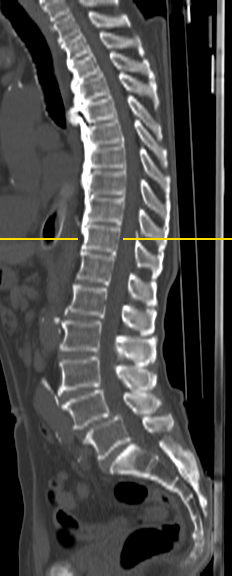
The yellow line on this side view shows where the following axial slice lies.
Level: T11.
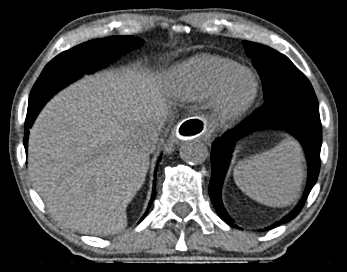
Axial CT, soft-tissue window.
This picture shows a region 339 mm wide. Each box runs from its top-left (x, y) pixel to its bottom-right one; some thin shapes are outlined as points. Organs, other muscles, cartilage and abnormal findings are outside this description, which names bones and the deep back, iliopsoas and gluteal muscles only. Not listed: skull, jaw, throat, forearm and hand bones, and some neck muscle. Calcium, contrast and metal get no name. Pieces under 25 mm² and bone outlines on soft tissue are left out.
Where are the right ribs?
At (55, 43) to (64, 51) and (18, 95) to (26, 121) and (17, 144) to (25, 164) and (30, 190) to (42, 211) and (135, 201) to (161, 231) and (81, 236) to (106, 246).
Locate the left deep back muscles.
At (187, 229) to (250, 249).
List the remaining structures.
Right deep back muscles: (123, 227) to (176, 249)
Part of T10: (175, 233) to (186, 249)
Left ribs: outline (286, 42) (296, 50) (297, 54) (305, 62) (308, 74) (304, 74) (287, 55) (281, 52) (286, 49) (284, 44) and (320, 101) to (328, 126) and (321, 142) to (327, 161) and (308, 184) to (319, 204) and (204, 202) to (228, 229) and (260, 225) to (285, 238)
T11 vertebra: (151, 165) to (213, 232)